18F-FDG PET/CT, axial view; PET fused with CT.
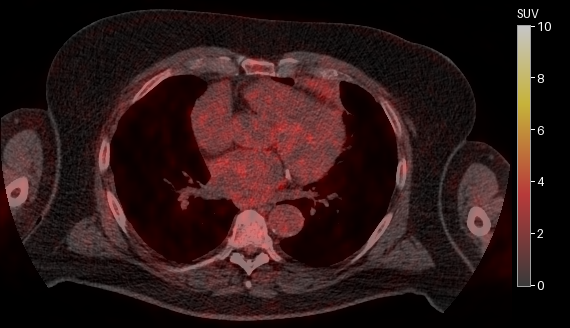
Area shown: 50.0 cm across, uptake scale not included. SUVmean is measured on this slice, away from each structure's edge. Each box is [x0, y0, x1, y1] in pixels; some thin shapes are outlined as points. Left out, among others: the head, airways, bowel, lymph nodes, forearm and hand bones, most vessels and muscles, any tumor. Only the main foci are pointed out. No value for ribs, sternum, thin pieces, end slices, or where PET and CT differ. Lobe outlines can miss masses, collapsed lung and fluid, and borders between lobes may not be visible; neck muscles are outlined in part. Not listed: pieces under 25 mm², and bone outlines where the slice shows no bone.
Thoracic level.
On this slice:
Left lower lobe: [281, 175, 393, 267]; SUVmean 0.5
Right lower lobe: [114, 152, 236, 260]; SUVmean 0.7
Right middle lobe: [111, 75, 205, 171]; SUVmean 0.6
Left upper lobe: [329, 81, 396, 182] and [282, 78, 293, 83]; SUVmean 0.5
Right upper lobe: outline 172,77 173,82 163,89 148,122 138,125 131,113 124,116 161,81
Myocardium: [275, 106, 345, 180]; SUVmean 1.9
Left atrium: [215, 151, 282, 199]; SUVmean 2.1
Right atrium: [192, 91, 231, 151]; SUVmean 1.9
Left ventricle: [295, 127, 325, 163]; SUVmean 1.8
Right ventricle: [244, 81, 314, 123]; SUVmean 1.8
Aorta: [268, 203, 303, 237] and [232, 114, 267, 146]; SUVmean 1.9
Left deep back muscles: [254, 266, 303, 291]; SUVmean 0.8
Right deep back muscles: [194, 266, 242, 288]; SUVmean 0.8
Left humerus: [467, 206, 489, 235]; SUVmean 1.2
Right humerus: [6, 176, 28, 206]; SUVmean 1.6
Sternum: [241, 59, 276, 75]
Vertebrae (parts of two levels): [232, 212, 268, 248] and [231, 257, 268, 273] and [246, 281, 250, 287]; SUVmean 2.1
Right ribs: [132, 71, 168, 102] and [100, 141, 108, 171] and [107, 192, 126, 234] and [216, 243, 231, 258] and [180, 261, 209, 270]
Left ribs: [381, 101, 400, 134] and [397, 160, 405, 188] and outline 389,214 391,215 390,220 384,231 364,253 352,262 366,247 369,238 381,220 and [267, 242, 279, 260]